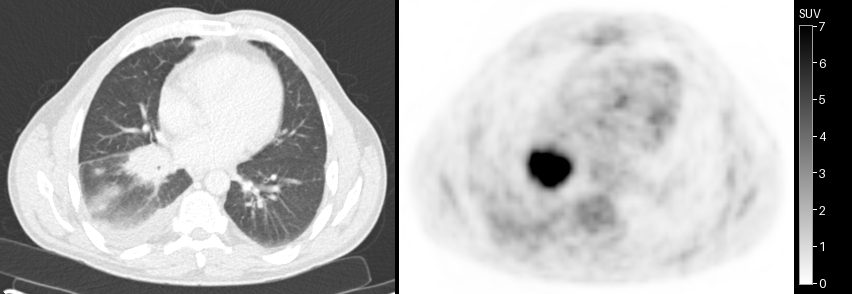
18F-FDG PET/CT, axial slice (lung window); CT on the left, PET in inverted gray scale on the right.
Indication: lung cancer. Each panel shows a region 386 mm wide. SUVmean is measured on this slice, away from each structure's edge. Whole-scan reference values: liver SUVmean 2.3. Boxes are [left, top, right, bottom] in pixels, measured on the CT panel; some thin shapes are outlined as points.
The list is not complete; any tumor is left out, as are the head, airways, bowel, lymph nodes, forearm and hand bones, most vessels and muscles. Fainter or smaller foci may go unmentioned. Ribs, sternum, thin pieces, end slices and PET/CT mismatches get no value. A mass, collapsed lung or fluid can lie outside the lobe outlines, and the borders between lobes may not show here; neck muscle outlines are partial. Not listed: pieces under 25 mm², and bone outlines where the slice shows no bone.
Chest.
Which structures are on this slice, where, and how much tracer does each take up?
Structures:
Lower lobe of the left lung: [224, 156, 324, 248]; mean SUV 0.6, well below the liver
Lower lobe of the right lung: [79, 156, 192, 227]; mean SUV 1.3, below the liver
Middle lobe of the right lung: [79, 36, 200, 163]; mean SUV 0.7, well below the liver
Upper lobe of the left lung: [250, 41, 326, 163]; mean SUV 0.5, well below the liver
Upper lobe of the right lung: [119, 47, 149, 64] and [154, 36, 189, 46]
Heart muscle: outline 253,64 275,68 283,85 283,103 273,131 260,143 250,146 245,141 261,127 270,111 273,95 270,81 259,74 251,78 230,103 214,103 214,99; mean SUV 1.9, below the liver
Left atrium: [177, 122, 246, 166]; mean SUV 1.5, below the liver
Right atrium: [157, 85, 195, 132]; mean SUV 1.5, below the liver
Left ventricle: [211, 75, 272, 138]; mean SUV 1.9, below the liver
Right ventricle: [184, 51, 253, 103]; mean SUV 1.4, below the liver
Aorta: [205, 170, 229, 194]; mean SUV 1.8, below the liver
Left paraspinal muscles: [207, 250, 250, 271]; mean SUV 0.8
Right paraspinal muscles: [145, 249, 193, 271]; mean SUV 0.9
Left scapula: outline 359,180 360,190 356,201 345,215 334,224 349,192
Right scapula: outline 39,172 51,184 53,205 58,215 70,225 71,230 59,222 49,200 40,191 37,181; mean SUV 1.6
Sternum: [193, 20, 231, 34]
Vertebrae (parts of two levels): [179, 192, 221, 232] and [164, 236, 230, 254] and [196, 252, 203, 266]; mean SUV 2.8
Right ribs: [120, 36, 142, 57] and [70, 112, 81, 147] and [70, 176, 78, 211] and [85, 224, 107, 251] and [122, 244, 149, 258]
Left ribs: [281, 44, 292, 57] and [321, 101, 332, 134] and [327, 162, 337, 194] and [310, 207, 330, 238] and [264, 249, 297, 263]
There is a focus of increased uptake in the right lung field, in or next to the lower lobe of the right lung (peak above the display maximum of SUV 7), at [127, 145, 174, 190].